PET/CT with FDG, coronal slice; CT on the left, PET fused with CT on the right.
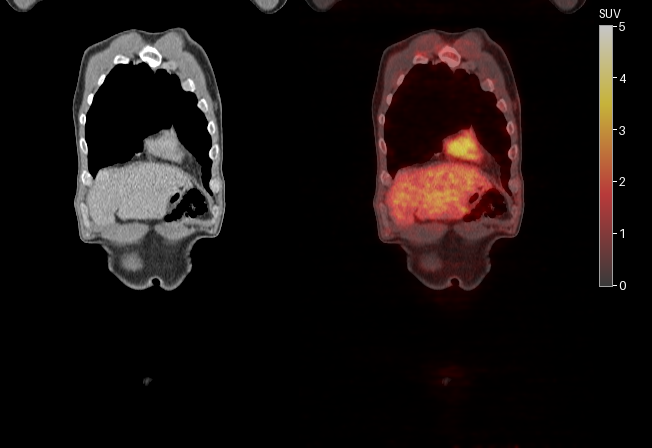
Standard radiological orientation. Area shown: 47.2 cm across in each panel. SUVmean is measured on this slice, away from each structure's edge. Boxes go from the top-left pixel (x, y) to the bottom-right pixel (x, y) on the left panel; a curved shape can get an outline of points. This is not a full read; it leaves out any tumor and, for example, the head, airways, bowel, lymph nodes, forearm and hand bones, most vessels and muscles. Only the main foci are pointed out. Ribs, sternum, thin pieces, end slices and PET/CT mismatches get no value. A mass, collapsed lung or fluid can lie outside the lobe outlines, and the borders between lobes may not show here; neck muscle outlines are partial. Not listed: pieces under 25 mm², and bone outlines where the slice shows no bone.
The plane lies in the front part of the trunk.
| Structure | Location | Uptake |
|---|---|---|
| liver | (86, 163) to (191, 224) | SUVmean 2.2 |
| right lower lobe | (88, 154) to (116, 175) | - |
| right middle lobe | (86, 120) to (158, 162) | SUVmean 0.3 |
| left upper lobe | (156, 69) to (210, 188) | SUVmean 0.3 |
| right upper lobe | (86, 64) to (169, 126) | SUVmean 0.3 |
| stomach | (167, 187) to (183, 205) | - |
| right ventricle | (148, 127) to (185, 164) | SUVmean 3.1 |
| sternum | (140, 47) to (160, 66) | - |
| right ribs | (114, 56) to (123, 63) and (98, 75) to (103, 85) and (87, 94) to (92, 104) and (80, 114) to (85, 123) and (80, 139) to (86, 151) and (82, 174) to (85, 181) | - |
| left ribs | (189, 79) to (193, 91) and (198, 99) to (207, 110) and (208, 122) to (214, 132) and (211, 146) to (217, 155) | - |